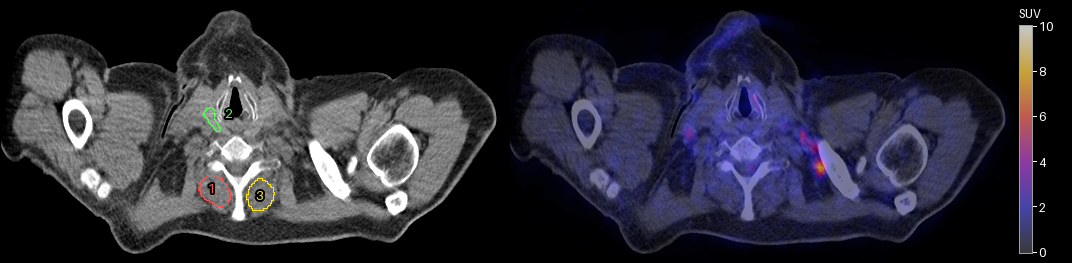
PET/CT with FDG, transverse slice; left: CT; right: fused PET/CT.
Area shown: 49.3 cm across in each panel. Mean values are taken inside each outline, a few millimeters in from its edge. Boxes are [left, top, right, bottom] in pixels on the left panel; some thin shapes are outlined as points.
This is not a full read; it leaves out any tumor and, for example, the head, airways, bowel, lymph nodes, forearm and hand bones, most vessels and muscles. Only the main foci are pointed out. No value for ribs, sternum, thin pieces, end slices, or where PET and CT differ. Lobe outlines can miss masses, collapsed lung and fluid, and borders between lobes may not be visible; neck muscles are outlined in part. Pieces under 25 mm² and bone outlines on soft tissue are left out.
The slice passes through the lower neck.
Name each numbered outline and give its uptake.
1: right deep back muscles (part), SUVmean 1.1
2: right thyroid lobe
3: left deep back muscles (part), SUVmean 1.2
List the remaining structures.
Left thyroid lobe: [257, 106, 264, 126]
Left clavicle: [309, 140, 354, 198]; SUVmean 0.8
Right clavicle: [98, 183, 111, 197]
Left humerus: [367, 125, 418, 187]; SUVmean 0.6
Right humerus: [63, 99, 91, 149]; SUVmean 0.8
Left scapula: [386, 187, 407, 214] and [347, 157, 356, 185]; SUVmean 1.0
Right scapula: [80, 169, 100, 189]
Cervical vertebrae (parts of two levels): [207, 136, 252, 159] and outline 275,159 280,163 277,167 261,170 241,188 243,218 233,218 235,188 225,173 210,168 209,163 218,162 230,176 243,177 253,163; SUVmean 1.8
There is a focus of increased uptake in the lower neck, left of the midline, next to the left clavicle (peak SUV 8.0 in this picture), at [290, 128, 317, 178]. There is a focus of increased uptake in the lower neck, far right of the midline (peak SUV 3.6 in this picture), at [176, 127, 185, 141]. Focal uptake in the lower neck, near the midline, in front of the spine, at [242, 94, 249, 106]: peak SUV 3.1 in this picture.